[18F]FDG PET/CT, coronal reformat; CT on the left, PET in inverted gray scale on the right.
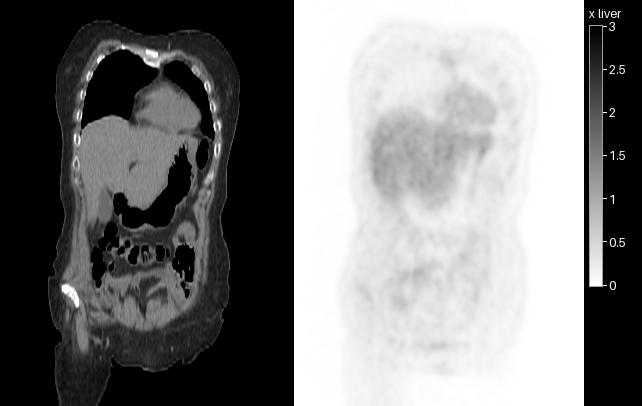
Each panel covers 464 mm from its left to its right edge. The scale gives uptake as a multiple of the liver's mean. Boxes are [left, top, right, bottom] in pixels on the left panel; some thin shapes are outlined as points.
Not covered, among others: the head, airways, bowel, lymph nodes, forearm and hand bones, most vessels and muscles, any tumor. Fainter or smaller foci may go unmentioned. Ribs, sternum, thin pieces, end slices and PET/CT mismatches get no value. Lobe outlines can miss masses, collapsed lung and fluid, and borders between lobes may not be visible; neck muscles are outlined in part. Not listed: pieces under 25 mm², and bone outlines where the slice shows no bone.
The plane lies in the front part of the trunk.
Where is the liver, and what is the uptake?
At [81, 116, 186, 221]; mean uptake on this slice 0.9 times the whole liver's mean.
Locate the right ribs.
At [117, 44, 122, 49] and [97, 56, 104, 61] and [87, 72, 92, 80] and [81, 91, 85, 99] and [77, 112, 81, 121] and [74, 134, 80, 146] and [73, 156, 79, 168].
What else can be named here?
Left ribs: [204, 81, 209, 93] and [210, 103, 214, 111] and [214, 122, 219, 133] and [215, 144, 219, 155] and [209, 172, 212, 177]
Left upper lobe: outline 171,62 181,62 181,65 185,66 190,74 200,81 206,94 210,118 208,115 201,115 200,106 190,96 185,86 180,86 176,80 165,74 164,69 166,66 170,66 and [201, 128, 213, 136]; mean uptake 0.2 times the liver's
Left lower lobe: [201, 116, 212, 127]
Stomach: [119, 137, 197, 230]; mean uptake 0.3 times the liver's
Gallbladder: [97, 187, 112, 221]; mean uptake 0.6 times the liver's
Sternum: [143, 50, 159, 68]
Right upper lobe: [90, 50, 156, 83]; mean uptake 0.2 times the liver's
Myocardium: [173, 97, 200, 130]
Right ilium: [62, 284, 78, 305]
Right ventricle: [141, 84, 180, 130]; mean uptake 0.7 times the liver's
Right middle lobe: [82, 84, 142, 124]; mean uptake 0.3 times the liver's
Left ventricle: [179, 106, 195, 127]; mean uptake 0.7 times the liver's